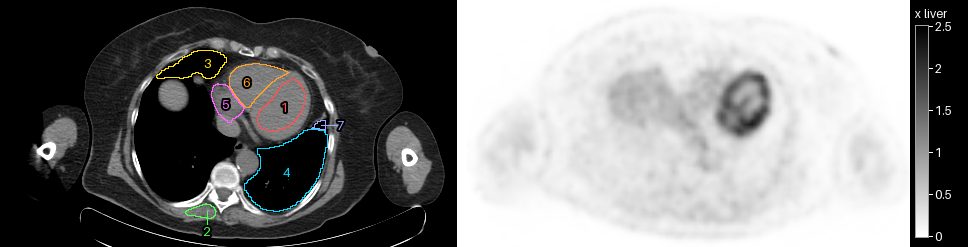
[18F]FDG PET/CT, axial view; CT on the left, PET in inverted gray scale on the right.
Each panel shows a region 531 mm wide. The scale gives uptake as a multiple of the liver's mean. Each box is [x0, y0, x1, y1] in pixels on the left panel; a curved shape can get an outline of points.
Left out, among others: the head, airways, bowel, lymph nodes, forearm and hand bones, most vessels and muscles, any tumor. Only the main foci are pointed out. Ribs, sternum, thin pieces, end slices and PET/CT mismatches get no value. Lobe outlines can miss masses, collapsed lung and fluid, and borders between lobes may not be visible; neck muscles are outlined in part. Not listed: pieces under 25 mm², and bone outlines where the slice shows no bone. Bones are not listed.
Lower chest and upper abdomen.
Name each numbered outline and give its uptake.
1: left ventricle, mean uptake 1.2 times the liver's
2: right deep back muscles, mean uptake 0.4 times the liver's
3: right middle lobe, mean uptake 0.2 times the liver's
4: left lower lobe, mean uptake 0.3 times the liver's
5: right atrium, mean uptake 0.6 times the liver's
6: right ventricle, mean uptake 0.6 times the liver's
7: left upper lobe
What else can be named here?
Liver: [160, 82, 185, 108]
Right lower lobe: [134, 77, 235, 200]; mean uptake 0.3 times the liver's
Myocardium: outline 288,73 298,74 306,83 310,92 309,112 296,132 285,138 270,139 252,123 250,107 273,82; mean uptake 1.2 times the liver's
Aorta: [236, 150, 259, 174]; mean uptake 0.6 times the liver's
Inferior vena cava: [216, 116, 240, 136]
Left deep back muscles: [224, 207, 262, 224]; mean uptake 0.5 times the liver's